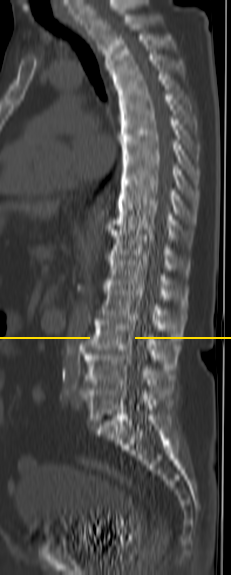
The yellow line on this side view shows where the following axial slice lies.
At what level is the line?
The line runs through the body of L3.
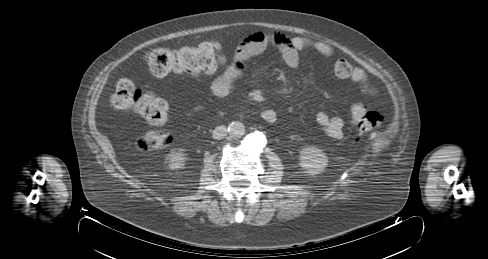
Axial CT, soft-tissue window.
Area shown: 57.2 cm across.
Tissue areas on this L3 slice:
Skeletal muscle: 102 cm², mean density -1 HU
Visceral fat: 340 cm², mean density -96 HU
Subcutaneous fat: 276 cm², mean density -98 HU